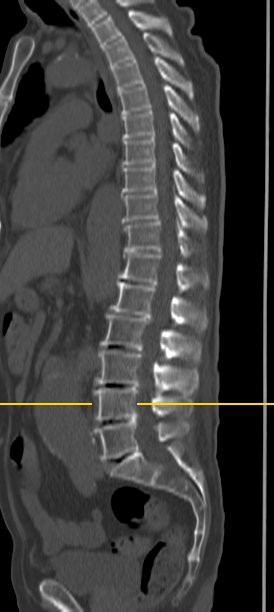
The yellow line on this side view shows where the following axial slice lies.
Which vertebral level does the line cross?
Level: L4.
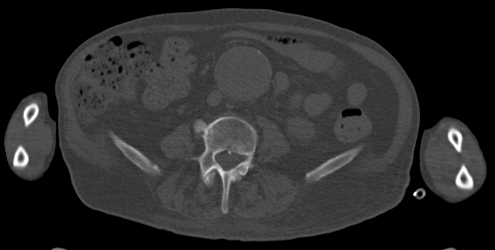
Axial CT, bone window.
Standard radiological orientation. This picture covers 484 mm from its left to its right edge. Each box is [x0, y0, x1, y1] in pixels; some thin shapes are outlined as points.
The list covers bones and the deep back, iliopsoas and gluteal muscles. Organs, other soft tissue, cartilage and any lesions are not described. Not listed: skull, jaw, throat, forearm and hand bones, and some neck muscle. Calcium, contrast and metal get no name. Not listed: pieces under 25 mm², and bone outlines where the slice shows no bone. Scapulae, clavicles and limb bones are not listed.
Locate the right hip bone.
Outline 111,132 156,164 159,173 146,173 124,156 112,140.
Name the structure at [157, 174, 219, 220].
Right deep back muscles.
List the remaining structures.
Left psoas: [261, 123, 287, 156]
Left hip bone: outline 361,144 353,159 331,173 311,182 304,179 308,172 324,161
Right psoas: [161, 124, 193, 156]
L4 vertebra: [192, 117, 257, 213]
Part of L3: [206, 172, 214, 185]
Left deep back muscles: [234, 177, 294, 220]